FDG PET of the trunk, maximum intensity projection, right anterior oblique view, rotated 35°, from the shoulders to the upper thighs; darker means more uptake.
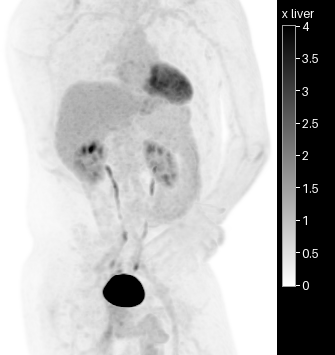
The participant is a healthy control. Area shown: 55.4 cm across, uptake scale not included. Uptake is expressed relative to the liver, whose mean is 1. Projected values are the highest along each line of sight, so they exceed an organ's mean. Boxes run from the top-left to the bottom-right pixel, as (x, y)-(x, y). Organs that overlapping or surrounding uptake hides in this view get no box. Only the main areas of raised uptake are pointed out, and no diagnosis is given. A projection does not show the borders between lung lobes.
| Structure | Location | Uptake |
|---|---|---|
| heart | (115, 54)-(194, 105) | peak uptake 3.4 times the liver's mean |
| liver | (54, 81)-(156, 176) | projected value about 1.2 x the liver's mean |
| left kidney | (140, 134)-(184, 189) | peak uptake 2.3 times the liver's mean |
| right kidney | (67, 134)-(111, 186) | peak over 4 x liver, where the scale ends |
| urinary bladder | (101, 273)-(146, 308) | peak over 4 x liver, where the scale ends |